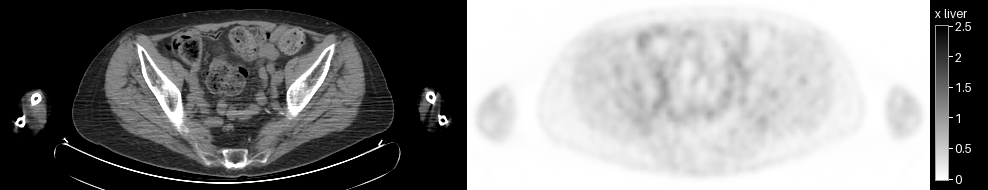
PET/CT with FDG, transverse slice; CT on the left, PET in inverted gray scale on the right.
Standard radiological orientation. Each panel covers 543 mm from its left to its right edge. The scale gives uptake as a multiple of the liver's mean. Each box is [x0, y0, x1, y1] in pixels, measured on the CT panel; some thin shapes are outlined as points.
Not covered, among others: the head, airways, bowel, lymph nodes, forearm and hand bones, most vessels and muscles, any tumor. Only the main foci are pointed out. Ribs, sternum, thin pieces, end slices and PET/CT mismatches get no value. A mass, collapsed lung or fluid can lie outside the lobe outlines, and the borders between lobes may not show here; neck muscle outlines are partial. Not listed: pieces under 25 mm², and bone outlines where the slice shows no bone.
Pelvic level.
On this slice:
Left iliac vein: [273, 71, 282, 84]
Right iliac vein: [185, 72, 191, 82]
Left gluteus maximus: outline 349,105 354,107 355,115 347,125 306,141 279,157 273,157 273,152 285,141; mean uptake 0.3 times the liver's
Right gluteus maximus: outline 114,104 126,108 195,151 201,161 133,133 116,116; mean uptake 0.3 times the liver's
Left gluteus medius: outline 348,48 354,50 359,62 360,92 352,100 303,122 323,93 343,73; mean uptake 0.3 times the liver's
Right gluteus medius: outline 118,49 124,51 125,74 129,82 164,119 164,125 155,123 132,108 115,103 109,96 107,77 112,57; mean uptake 0.4 times the liver's
Left gluteus minimus: outline 343,47 347,50 338,74 321,95 312,101 314,93 330,69 335,53; mean uptake 0.3 times the liver's
Right gluteus minimus: outline 128,46 136,55 138,68 155,98 156,105 141,91 130,73
Left iliopsoas: outline 327,38 331,40 330,44 295,79 288,81 284,75 286,64 293,58 305,55; mean uptake 0.3 times the liver's
Right iliopsoas: outline 143,39 149,41 167,59 182,67 183,77 178,85 152,60 140,42; mean uptake 0.4 times the liver's
Left ilium: outline 331,45 334,45 333,52 322,82 296,115 289,117 289,88; mean uptake 0.4 times the liver's
Right ilium: outline 137,44 178,90 182,111 180,130 170,121 147,84 142,73; mean uptake 0.6 times the liver's
Sacrum: [199, 149, 269, 167]; mean uptake 0.2 times the liver's